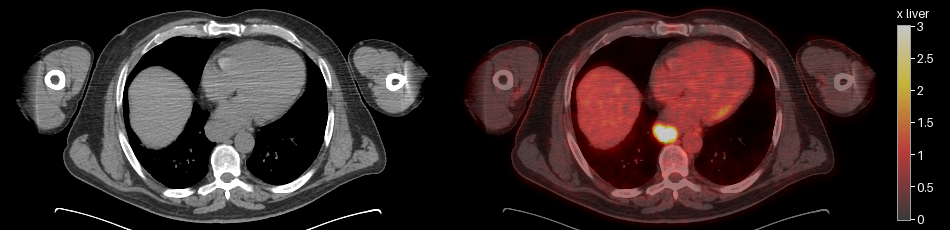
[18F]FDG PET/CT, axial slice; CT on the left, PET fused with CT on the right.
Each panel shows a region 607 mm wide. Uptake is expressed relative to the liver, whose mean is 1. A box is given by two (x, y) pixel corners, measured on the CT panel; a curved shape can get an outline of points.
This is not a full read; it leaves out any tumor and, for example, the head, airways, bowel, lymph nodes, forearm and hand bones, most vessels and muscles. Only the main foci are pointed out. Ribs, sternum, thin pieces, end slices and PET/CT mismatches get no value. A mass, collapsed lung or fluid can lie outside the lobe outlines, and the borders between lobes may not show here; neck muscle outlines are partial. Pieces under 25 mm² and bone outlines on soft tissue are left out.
Lower chest and upper abdomen.
The liver is at (129, 68)-(190, 145), mean uptake on this slice 1.0 times the whole liver's mean. Left lower lobe, (246, 115)-(326, 184), mean uptake 0.2 times the liver's. The right lower lobe is at outline (126, 86) (129, 126) (140, 143) (148, 150) (165, 149) (177, 139) (191, 116) (194, 103) (201, 110) (207, 111) (208, 115) (202, 122) (201, 128) (204, 137) (214, 144) (208, 155) (206, 174) (198, 182) (186, 187) (169, 187) (157, 181) (138, 161) (131, 147) (124, 121) (123, 93), mean uptake 0.4 times the liver's. Right middle lobe, (126, 38)-(220, 92), mean uptake 0.1 times the liver's. The left upper lobe is at (279, 58)-(326, 120), mean uptake 0.1 times the liver's. The myocardium is at outline (281, 49) (292, 50) (301, 58) (305, 69) (304, 82) (287, 111) (271, 119) (260, 120) (258, 115) (267, 114) (279, 107) (293, 90) (299, 77) (299, 68) (295, 60) (288, 55) (279, 56) (268, 65) (259, 78) (239, 91) (238, 85) (263, 59), mean uptake 0.9 times the liver's. The left atrium is at (215, 95)-(257, 128), mean uptake 0.9 times the liver's. Right atrium (201, 65)-(236, 103): mean uptake 0.8 times the liver's. The left ventricle is at (240, 56)-(298, 114), mean uptake 0.9 times the liver's. Right ventricle, (218, 40)-(280, 84), mean uptake 0.8 times the liver's. The aorta is at (234, 132)-(254, 152), mean uptake 0.9 times the liver's. The left deep back muscles are at (232, 188)-(265, 202), mean uptake 0.3 times the liver's. The right deep back muscles are at (189, 189)-(223, 205), mean uptake 0.3 times the liver's. Left humerus, (386, 73)-(406, 90), mean uptake 0.2 times the liver's. The right humerus is at (45, 70)-(64, 89), mean uptake 0.3 times the liver's. The sternum is at (209, 22)-(238, 34). Vertebrae (parts of two levels) (201, 146)-(251, 194) and (225, 192)-(228, 197): mean uptake 0.7 times the liver's. The right ribs are at (142, 41)-(154, 53) and (116, 65)-(126, 108) and outline (120, 135) (128, 143) (144, 177) (135, 170) (127, 158) (122, 147) and (165, 188)-(193, 196). The left ribs are at (290, 35)-(302, 48) and (319, 59)-(330, 87) and (325, 112)-(333, 147) and outline (309, 172) (311, 172) (310, 176) (293, 191) (273, 192) (269, 188) (292, 183).
A focus of increased uptake lies in the chest, near the midline, next to the right lower lobe and the left atrium, at (204, 123)-(228, 144); peak above 3 times the liver's mean, the top of the scale.